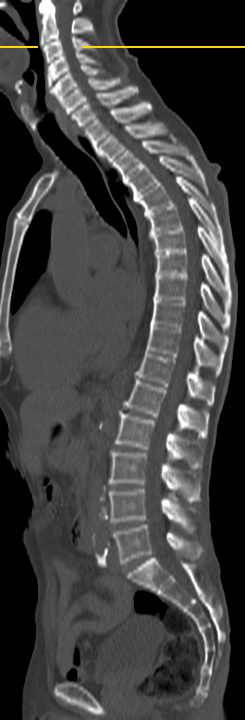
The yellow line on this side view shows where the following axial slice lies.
The line crosses the C3 vertebral body.
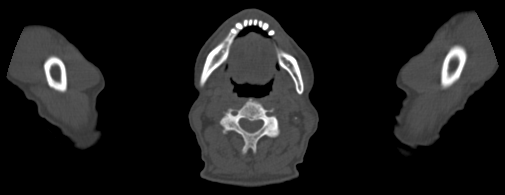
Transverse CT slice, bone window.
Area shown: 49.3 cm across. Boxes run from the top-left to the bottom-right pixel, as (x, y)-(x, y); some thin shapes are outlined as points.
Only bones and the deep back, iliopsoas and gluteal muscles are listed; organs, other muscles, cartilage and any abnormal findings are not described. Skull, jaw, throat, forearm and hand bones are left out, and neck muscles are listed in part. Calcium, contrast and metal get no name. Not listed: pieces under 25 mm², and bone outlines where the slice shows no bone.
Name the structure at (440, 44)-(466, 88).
Left humerus.
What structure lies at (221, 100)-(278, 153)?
C3 vertebra.
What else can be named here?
Right humerus: (43, 55)-(67, 92)